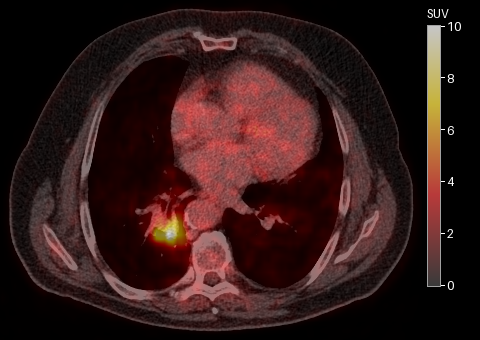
18F-FDG PET/CT, transverse slice; PET fused with CT.
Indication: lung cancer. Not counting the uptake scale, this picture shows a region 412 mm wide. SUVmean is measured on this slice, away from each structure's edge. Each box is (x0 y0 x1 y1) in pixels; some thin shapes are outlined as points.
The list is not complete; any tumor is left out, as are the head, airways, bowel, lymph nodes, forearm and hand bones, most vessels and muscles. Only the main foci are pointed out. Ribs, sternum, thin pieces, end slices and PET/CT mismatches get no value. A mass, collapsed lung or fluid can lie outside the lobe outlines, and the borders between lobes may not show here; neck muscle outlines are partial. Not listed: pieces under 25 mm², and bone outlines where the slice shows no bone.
The slice passes through the chest.
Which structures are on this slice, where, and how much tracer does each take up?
Structures:
- Left lower lobe: (224 193 337 286); SUVmean 1.0
- Right lower lobe: (88 167 189 289) and (177 216 184 235); SUVmean 0.8
- Right middle lobe: (88 62 186 186); SUVmean 0.6
- Left upper lobe: outline 318,90 329,105 340,145 338,203 279,203 245,192 250,187 286,182 319,154 324,125; SUVmean 0.9
- Right upper lobe: (138 56 184 69)
- Myocardium: (244 95 317 175); SUVmean 2.3
- Left atrium: (187 138 255 192); SUVmean 2.3
- Right atrium: (168 82 202 140); SUVmean 2.4
- Left ventricle: (250 110 303 161); SUVmean 2.2
- Right ventricle: (205 64 292 115); SUVmean 2.1
- Aorta: (193 101 232 131) and (185 199 220 228); SUVmean 2.4
- Left deep back muscles: (218 295 260 312); SUVmean 1.2
- Right deep back muscles: (168 296 207 314); SUVmean 1.5
- Left scapula: outline 375,212 377,212 378,217 370,232 359,240 345,258 336,261 336,258 358,239 365,221
- Right scapula: outline 44,227 53,232 76,268 66,264 50,246; SUVmean 1.6
- Sternum: (200 35 236 50)
- Vertebra: (175 232 241 300); SUVmean 2.1
- Right ribs: outline 98,110 101,110 101,115 93,142 92,158 87,174 82,180 82,162 91,125 and (81 205 95 257) and (176 268 193 285) and outline 105,275 117,279 125,286 149,292 150,298 125,297 113,288
- Left ribs: (333 110 347 152) and (339 179 349 215) and outline 336,233 337,240 331,255 314,280 305,285 310,280 313,267
Focal uptake in the chest, right of the midline, at (151 212 188 247): peak above SUV 10, the top of the scale.